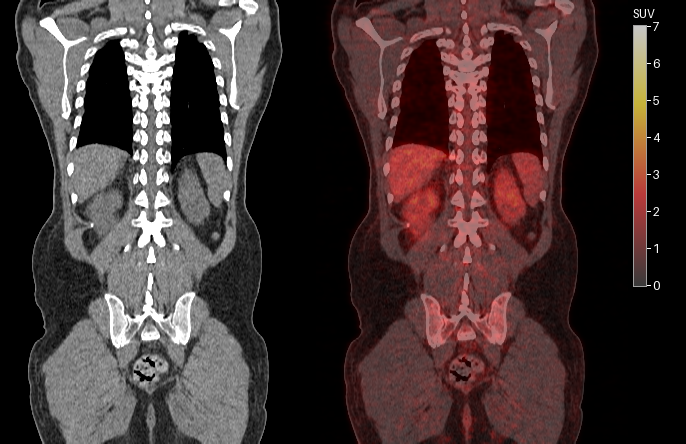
FDG PET/CT, coronal slice; left: CT; right: fused PET/CT.
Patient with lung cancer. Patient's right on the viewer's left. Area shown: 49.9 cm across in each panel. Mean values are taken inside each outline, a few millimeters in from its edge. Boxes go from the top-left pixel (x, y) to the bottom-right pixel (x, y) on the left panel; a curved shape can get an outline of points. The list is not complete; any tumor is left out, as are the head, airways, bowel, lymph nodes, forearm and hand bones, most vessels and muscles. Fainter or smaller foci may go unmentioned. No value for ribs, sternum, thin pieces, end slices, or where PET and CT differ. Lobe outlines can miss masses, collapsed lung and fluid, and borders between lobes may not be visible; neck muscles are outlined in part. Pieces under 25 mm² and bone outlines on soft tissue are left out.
The plane lies in the back part of the trunk.
The left kidney is at (178, 170) to (209, 222), mean SUV 2.3, similar to the liver. Right kidney (88, 189) to (121, 233): mean SUV 2.3, similar to the liver. Liver, (73, 144) to (126, 201), mean SUV 2.3. Lower lobe of the left lung, (171, 66) to (225, 166), mean SUV 0.7, well below the liver. Lower lobe of the right lung (77, 67) to (131, 153): mean SUV 0.8, well below the liver. The upper lobe of the left lung is at (175, 32) to (213, 74), mean SUV 0.7, well below the liver. Upper lobe of the right lung, (89, 41) to (123, 74), mean SUV 0.8, well below the liver. Spleen, (196, 154) to (225, 205), mean SUV 1.8, below the liver. The left paraspinal muscles are at (153, 247) to (191, 314) and (151, 0) to (168, 53), mean SUV 0.9. Right paraspinal muscles (108, 249) to (147, 314) and (124, 0) to (145, 55): mean SUV 0.9. Left gluteus maximus, (169, 320) to (246, 443), mean SUV 0.7. Right gluteus maximus (48, 318) to (133, 443): mean SUV 0.6. Left gluteus medius, (192, 298) to (211, 327), mean SUV 0.7. The right gluteus medius is at (90, 298) to (107, 327), mean SUV 0.7. The left iliac bone is at (172, 292) to (193, 344), mean SUV 1.7. Right iliac bone, (105, 294) to (126, 347), mean SUV 1.5. Sacrum outline (145, 303) (149, 303) (154, 312) (157, 315) (162, 315) (162, 318) (167, 318) (170, 315) (170, 325) (176, 332) (178, 342) (173, 342) (171, 335) (162, 329) (150, 314) (147, 314) (128, 342) (121, 346) (122, 333) (129, 327) (127, 315) (130, 318) (135, 318) (136, 315) (140, 317) (144, 314) (143, 305) and (141, 326) to (158, 340): mean SUV 1.5. The left clavicle is at (219, 0) to (234, 5). Left scapula, outline (238, 21) (240, 21) (240, 25) (238, 28) (238, 31) (237, 33) (236, 33) (234, 36) (234, 38) (233, 39) (233, 46) (232, 47) (232, 55) (233, 56) (233, 61) (234, 62) (234, 68) (235, 69) (235, 74) (234, 75) (234, 81) (235, 82) (235, 104) (237, 107) (237, 108) (234, 108) (234, 107) (232, 106) (232, 105) (230, 104) (229, 102) (229, 97) (230, 96) (230, 84) (232, 81) (232, 77) (233, 76) (233, 64) (232, 63) (232, 45) (229, 40) (229, 37) (226, 35) (224, 35) (223, 33) (221, 33) (220, 30) (229, 30) (230, 28) (232, 27) (233, 24) (234, 24) (235, 22) (237, 22) and (239, 0) to (256, 14), mean SUV 0.9. Right scapula, outline (46, 17) (50, 17) (52, 19) (61, 35) (69, 41) (73, 41) (74, 39) (81, 39) (79, 42) (76, 42) (75, 44) (69, 46) (65, 52) (64, 66) (67, 81) (65, 95) (67, 97) (69, 105) (67, 117) (63, 117) (62, 115) (62, 97) (65, 85) (63, 68) (64, 49) (62, 43) (59, 42) (54, 35) (52, 35) (45, 27) (41, 25) (40, 21) (42, 19) (45, 19), mean SUV 0.9. Vertebrae (parts of 18 levels), (145, 0) to (149, 3) and (145, 11) to (150, 18) and (146, 24) to (151, 33) and (165, 26) to (170, 35) and (130, 30) to (132, 33) and (147, 36) to (153, 46) and (164, 37) to (170, 48) and (130, 39) to (137, 48) and (145, 49) to (156, 59) and (131, 54) to (140, 65) and (143, 54) to (168, 72) and (133, 71) to (166, 85) and (136, 86) to (149, 98) and (152, 86) to (163, 98) and (139, 97) to (146, 110) and (154, 97) to (161, 110) and (155, 112) to (161, 126) and (141, 114) to (146, 126) and (141, 131) to (146, 143) and (155, 131) to (162, 143) and (157, 148) to (162, 162) and (140, 150) to (146, 162) and (140, 169) to (145, 183) and (157, 169) to (162, 183) and (135, 191) to (147, 207) and (155, 191) to (168, 207) and (131, 212) to (171, 243) and (138, 236) to (142, 246) and (159, 236) to (164, 246) and (124, 245) to (128, 250) and (174, 245) to (177, 248) and (147, 247) to (154, 261) and (148, 274) to (152, 289) and (145, 292) to (151, 304), mean SUV 1.3. Right ribs at (94, 28) to (125, 42) and (120, 39) to (129, 46) and (85, 49) to (95, 59) and (124, 52) to (131, 61) and (80, 64) to (88, 74) and (127, 66) to (133, 74) and (77, 81) to (83, 91) and (129, 81) to (135, 91) and (132, 96) to (138, 106) and (76, 97) to (82, 108) and (133, 111) to (139, 123) and (74, 116) to (81, 128) and (133, 129) to (139, 141) and (70, 137) to (75, 149) and (133, 150) to (139, 158) and (68, 163) to (72, 175) and (133, 174) to (137, 183) and (71, 193) to (76, 201). The left ribs are at (171, 22) to (204, 35) and (171, 37) to (177, 46) and (204, 41) to (213, 50) and (169, 52) to (174, 61) and (212, 58) to (219, 68) and (166, 67) to (171, 76) and (216, 77) to (222, 87) and (163, 81) to (169, 91) and (219, 96) to (226, 106) and (162, 96) to (168, 106) and (162, 111) to (168, 123) and (220, 112) to (227, 125) and (163, 131) to (169, 141) and (224, 133) to (229, 145) and (164, 152) to (169, 162) and (227, 155) to (231, 168) and (163, 172) to (167, 181) and (224, 191) to (229, 199).